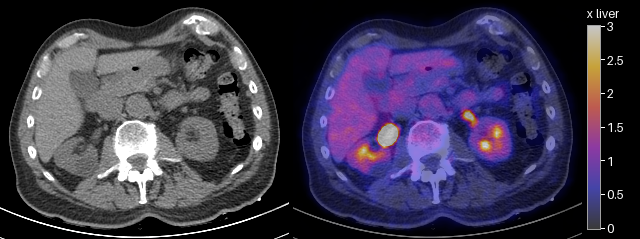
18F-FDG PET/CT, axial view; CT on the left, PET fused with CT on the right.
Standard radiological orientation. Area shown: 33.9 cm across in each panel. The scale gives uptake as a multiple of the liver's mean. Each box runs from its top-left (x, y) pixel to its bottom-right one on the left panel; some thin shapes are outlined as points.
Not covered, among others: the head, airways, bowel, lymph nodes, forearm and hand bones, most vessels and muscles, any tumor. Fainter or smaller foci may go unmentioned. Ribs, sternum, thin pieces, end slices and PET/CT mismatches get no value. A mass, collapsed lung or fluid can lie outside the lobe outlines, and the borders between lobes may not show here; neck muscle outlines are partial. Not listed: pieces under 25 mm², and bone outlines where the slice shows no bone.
Abdomen.
| Structure | Location | Uptake |
|---|---|---|
| gallbladder | (68, 70) to (98, 97) | mean uptake 0.6 times the liver's |
| left kidney | (176, 116) to (219, 160) | mean uptake 1.6 times the liver's |
| right kidney | (54, 138) to (96, 174) | mean uptake 1.4 times the liver's |
| liver | outline (75, 47) (93, 47) (97, 57) (138, 50) (155, 50) (157, 53) (142, 62) (132, 64) (128, 69) (116, 72) (98, 73) (94, 67) (90, 70) (71, 69) (67, 79) (80, 103) (82, 123) (73, 135) (60, 143) (50, 159) (43, 161) (35, 142) (36, 111) (54, 61) (63, 52) | here 1.1 times the whole liver's mean |
| pancreas | (100, 74) to (155, 95) | mean uptake 0.8 times the liver's |
| stomach | (129, 56) to (172, 76) | mean uptake 0.9 times the liver's |
| aorta | (126, 95) to (149, 117) | mean uptake 0.9 times the liver's |
| inferior vena cava | (98, 97) to (123, 119) | mean uptake 0.8 times the liver's |
| left deep back muscles | (149, 169) to (207, 207) | mean uptake 0.3 times the liver's |
| right deep back muscles | (79, 180) to (137, 208) | mean uptake 0.4 times the liver's |
| left psoas | (160, 135) to (175, 155) | - |
| right psoas | (101, 138) to (114, 165) | mean uptake 0.5 times the liver's |
| vertebrae (parts of two levels) | (98, 121) to (161, 180) and (129, 169) to (152, 203) | mean uptake 1.0 times the liver's |
| right ribs | (33, 87) to (40, 99) and (28, 116) to (32, 126) and (29, 147) to (34, 157) and (43, 172) to (52, 180) | - |
| left ribs | (240, 63) to (246, 68) and (250, 82) to (256, 92) and (254, 107) to (261, 117) and (254, 137) to (261, 149) and (233, 165) to (241, 172) | - |
On PET there is increased uptake at (170, 110) to (182, 123), (187, 140) to (197, 150) and (200, 127) to (208, 138), in or next to the left kidney (highest among them: peak above 3 times the liver's mean, the top of the scale). On PET there is increased uptake at (65, 146) to (83, 159), in or next to the right kidney (peak above 3 times the liver's mean, the top of the scale).
Further areas of uptake in the abdomen or pelvis: (84, 123) to (105, 147); peak above 3 times the liver's mean, the top of the scale.